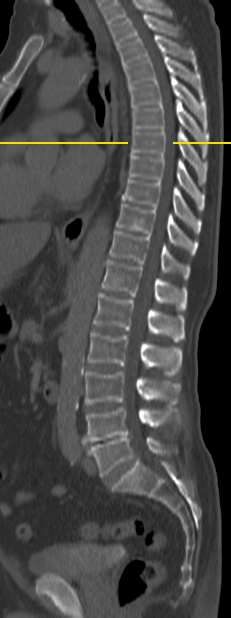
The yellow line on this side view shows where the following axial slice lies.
The line crosses the T7 vertebral body.
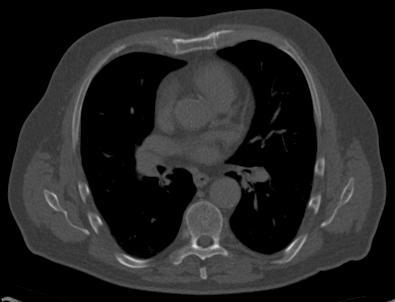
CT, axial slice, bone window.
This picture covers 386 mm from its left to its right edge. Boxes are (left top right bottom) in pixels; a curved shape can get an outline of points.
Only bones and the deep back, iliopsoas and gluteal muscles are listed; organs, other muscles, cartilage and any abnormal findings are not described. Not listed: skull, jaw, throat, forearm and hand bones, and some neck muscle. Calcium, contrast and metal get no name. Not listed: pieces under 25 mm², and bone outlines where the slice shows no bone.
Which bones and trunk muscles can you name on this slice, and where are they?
[{"structure": "part of T6", "location": "(200 267 206 278)"}, {"structure": "T7 vertebra", "location": "(170 201 232 264)"}, {"structure": "left 4th rib", "location": "outline 284,42 299,56 313,81 319,102 320,126 306,76 294,57 280,49"}, {"structure": "left 5th rib", "location": "(315 158 323 177)"}, {"structure": "left 6th rib", "location": "(309 196 320 213)"}, {"structure": "left 7th rib", "location": "outline 300,236 305,236 305,240 293,257 283,263 270,263 282,259 284,250"}, {"structure": "right 4th rib", "location": "outline 113,50 114,52 110,53 92,74 83,94 73,152 73,113 81,87 90,73"}, {"structure": "right 5th rib", "location": "(78 184 88 203)"}, {"structure": "right 6th rib", "location": "(89 213 102 234)"}, {"structure": "right 7th rib", "location": "(116 255 149 267)"}, {"structure": "sternum", "location": "(173 33 216 53)"}, {"structure": "left scapula", "location": "outline 351,178 353,179 353,191 350,198 338,208 330,222 322,225 337,206 341,193"}, {"structure": "right scapula", "location": "outline 45,190 56,195 60,206 74,225 88,232 86,233 72,226 61,211 51,207 45,198"}, {"structure": "left deep back muscles", "location": "(209 258 248 278)"}, {"structure": "right deep back muscles", "location": "(163 258 199 277)"}]